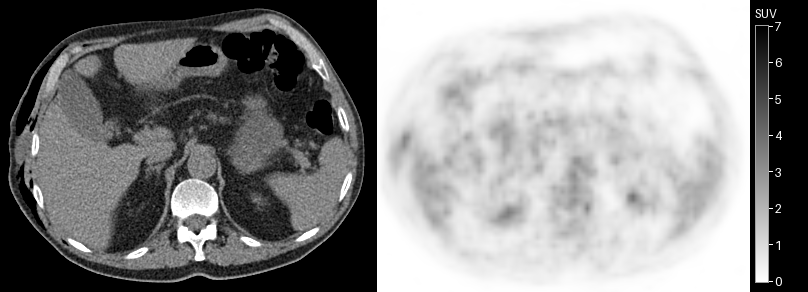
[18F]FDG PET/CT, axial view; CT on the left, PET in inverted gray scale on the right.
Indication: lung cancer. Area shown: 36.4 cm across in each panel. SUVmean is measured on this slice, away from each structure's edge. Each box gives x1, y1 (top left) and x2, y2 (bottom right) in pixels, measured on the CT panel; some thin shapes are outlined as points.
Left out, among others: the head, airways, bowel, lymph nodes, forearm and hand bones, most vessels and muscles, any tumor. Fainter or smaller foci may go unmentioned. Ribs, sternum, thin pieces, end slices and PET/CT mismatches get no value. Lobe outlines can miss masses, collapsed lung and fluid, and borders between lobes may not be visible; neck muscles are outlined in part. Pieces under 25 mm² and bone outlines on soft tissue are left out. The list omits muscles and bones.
Abdominal level.
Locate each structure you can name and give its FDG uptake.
The right adrenal gland is at x1=145 y1=162 x2=163 y2=177. Gallbladder, x1=58 y1=71 x2=106 y2=140, SUVmean 1.5. The left kidney is at x1=253 y1=196 x2=261 y2=203. The liver is at x1=38 y1=101 x2=174 y2=247 and x1=113 y1=38 x2=194 y2=83 and x1=75 y1=56 x2=100 y2=77, SUVmean 1.3. Pancreas: x1=207 y1=113 x2=215 y2=120. Spleen x1=269 y1=138 x2=348 y2=231: SUVmean 1.7. Stomach x1=232 y1=96 x2=281 y2=170 and x1=138 y1=44 x2=226 y2=90: SUVmean 0.8. The aorta is at x1=187 y1=148 x2=215 y2=178, SUVmean 2.3. Inferior vena cava, x1=147 y1=147 x2=171 y2=163, SUVmean 1.7. The portal and splenic vein is at x1=133 y1=128 x2=154 y2=143 and x1=293 y1=151 x2=309 y2=167.